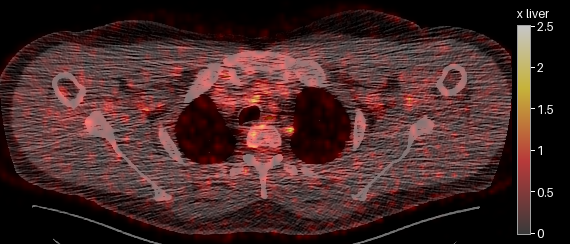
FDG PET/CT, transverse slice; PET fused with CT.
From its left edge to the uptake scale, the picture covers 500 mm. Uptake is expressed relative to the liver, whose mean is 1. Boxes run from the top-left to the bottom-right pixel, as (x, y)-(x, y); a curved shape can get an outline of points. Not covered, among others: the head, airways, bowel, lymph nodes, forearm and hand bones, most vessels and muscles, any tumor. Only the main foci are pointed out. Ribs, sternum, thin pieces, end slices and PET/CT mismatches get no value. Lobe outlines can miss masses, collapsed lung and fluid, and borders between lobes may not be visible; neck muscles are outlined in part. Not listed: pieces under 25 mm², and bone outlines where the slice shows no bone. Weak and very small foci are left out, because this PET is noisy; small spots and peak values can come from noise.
The slice passes through the thoracic inlet.
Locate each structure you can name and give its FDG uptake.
Outlined structures:
- Left upper lobe: (292, 90)-(346, 162); mean uptake 0.2 times the liver's
- Right upper lobe: (181, 98)-(234, 162); mean uptake 0.2 times the liver's
- Left deep back muscles: (269, 168)-(300, 198); mean uptake 0.2 times the liver's
- Right deep back muscles: (224, 168)-(257, 198); mean uptake 0.3 times the liver's
- Left clavicle: (280, 72)-(290, 82)
- Right clavicle: (226, 68)-(240, 85)
- Left humerus: (436, 64)-(466, 96); mean uptake 0.3 times the liver's
- Right humerus: (52, 72)-(86, 111); mean uptake 0.3 times the liver's
- Left scapula: outline (424, 115) (433, 121) (431, 130) (417, 137) (408, 152) (374, 181) (364, 199) (353, 197) (401, 155) (407, 145) (410, 126); mean uptake 0.3 times the liver's
- Right scapula: outline (96, 110) (101, 111) (111, 125) (119, 149) (168, 193) (169, 198) (155, 199) (151, 186) (115, 152) (109, 142) (86, 129) (85, 119); mean uptake 0.4 times the liver's
- Sternum: (224, 51)-(292, 73)
- Vertebrae (parts of two levels): (246, 125)-(280, 146) and outline (243, 158) (254, 159) (261, 165) (267, 164) (271, 159) (280, 158) (277, 163) (268, 168) (265, 175) (267, 197) (261, 197) (260, 173) (257, 168) (253, 164) (246, 163) and (284, 164)-(296, 174) and (231, 167)-(242, 174); mean uptake 0.7 times the liver's
- Right ribs: (184, 65)-(217, 104) and (160, 128)-(180, 160) and (216, 168)-(225, 175)
- Left ribs: (301, 62)-(330, 86) and (354, 111)-(365, 149) and (298, 165)-(323, 177)